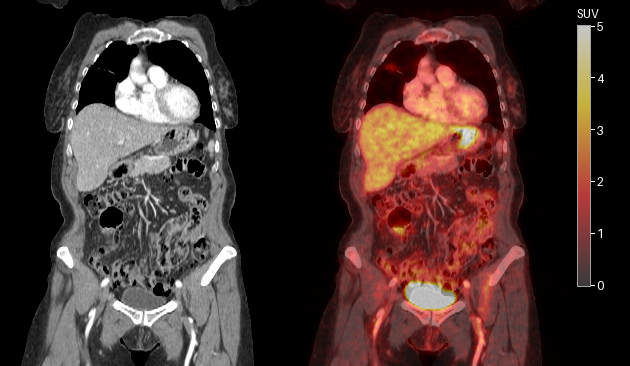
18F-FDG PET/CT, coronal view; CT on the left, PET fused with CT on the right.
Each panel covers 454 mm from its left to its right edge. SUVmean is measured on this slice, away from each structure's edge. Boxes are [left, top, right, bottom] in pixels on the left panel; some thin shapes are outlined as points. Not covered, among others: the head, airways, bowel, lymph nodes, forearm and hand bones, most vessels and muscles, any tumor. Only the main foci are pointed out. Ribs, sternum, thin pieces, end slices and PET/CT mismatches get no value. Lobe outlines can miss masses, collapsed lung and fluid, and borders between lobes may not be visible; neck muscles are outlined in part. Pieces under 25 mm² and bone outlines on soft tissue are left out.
The plane lies in the front part of the trunk.
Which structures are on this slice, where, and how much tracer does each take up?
Structures:
Urinary bladder: [122, 287, 164, 309]; peak above SUV 5, the top of the scale
Liver: [71, 103, 168, 190]; SUVmean 2.9
Left lower lobe: [196, 101, 215, 129]
Right lower lobe: [76, 107, 79, 112]
Right middle lobe: [78, 77, 119, 108]; SUVmean 0.4
Left upper lobe: [148, 41, 209, 102]; SUVmean 0.5
Right upper lobe: [86, 41, 136, 80]; SUVmean 0.6
Pancreas: [128, 156, 169, 175]; SUVmean 1.8
Spleen: [208, 141, 213, 157]
Stomach: [155, 128, 197, 155] and [108, 163, 130, 177]; SUVmean 3.0; within 1 cm of its outline or inside it: peak above SUV 5, the top of the scale
Myocardium: [155, 83, 199, 123]; SUVmean 1.8
Right atrium: [114, 79, 136, 113]; SUVmean 2.0
Left ventricle: [167, 88, 193, 117]; SUVmean 2.3
Right ventricle: [133, 79, 168, 123]; SUVmean 2.5
Aorta: [130, 58, 152, 91]
Left external iliac artery: [175, 280, 180, 286]
Right external iliac or femoral artery: [101, 278, 108, 286]
Right femoral artery: [90, 310, 94, 314]
Left external iliac or femoral vein: [175, 287, 180, 297]
Right external iliac or femoral vein: [98, 285, 107, 309]
Portal and splenic vein: [117, 141, 122, 145]
Pulmonary artery: [148, 66, 166, 78]; SUVmean 2.0
Left gluteus medius: [225, 267, 234, 288]
Left gluteus minimus: [214, 263, 227, 288]; SUVmean 0.8
Left iliopsoas: [183, 255, 216, 324]; SUVmean 1.2
Right iliopsoas: [73, 263, 98, 312]; SUVmean 1.0
Left ilium: outline 224,246 232,246 235,252 234,256 225,258 218,265 211,279 206,284 202,284 204,274 214,264 217,255; SUVmean 1.2
Left pubic bone: [143, 300, 176, 326]; SUVmean 1.6
Right pubic bone: [113, 300, 141, 324]; SUVmean 1.5
Right ilium: [57, 246, 72, 267]; SUVmean 1.5
Sternum: [129, 28, 161, 40]
Right ribs: [106, 41, 111, 46] and [93, 54, 98, 61] and [82, 68, 86, 74] and [76, 83, 79, 91] and [73, 101, 77, 108] and [68, 118, 72, 129] and [66, 145, 70, 153]
Left ribs: [182, 41, 188, 46] and [196, 54, 201, 61] and [204, 69, 208, 76] and [209, 86, 212, 95] and [212, 101, 215, 110] and [214, 118, 218, 127] and [216, 141, 217, 151] and [213, 163, 217, 168]